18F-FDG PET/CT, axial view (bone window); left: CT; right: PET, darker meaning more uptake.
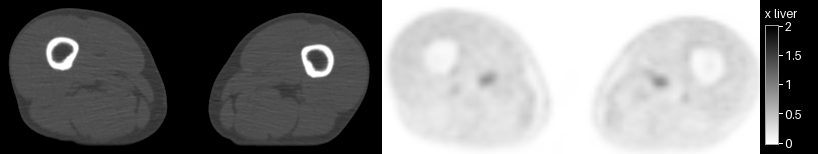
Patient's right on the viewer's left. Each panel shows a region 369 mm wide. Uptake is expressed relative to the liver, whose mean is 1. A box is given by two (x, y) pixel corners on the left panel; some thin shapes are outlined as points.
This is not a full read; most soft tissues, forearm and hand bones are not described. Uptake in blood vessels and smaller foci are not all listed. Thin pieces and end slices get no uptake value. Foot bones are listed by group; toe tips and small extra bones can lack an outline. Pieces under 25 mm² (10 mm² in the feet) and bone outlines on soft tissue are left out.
Thigh level.
Outlined structures:
- Left femur: (300, 43)-(334, 78); mean uptake 0.1 times the liver's
- Right femur: (45, 36)-(79, 71); mean uptake 0.1 times the liver's